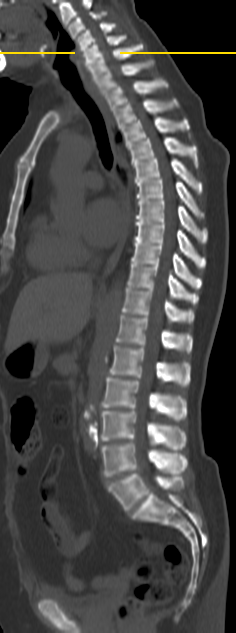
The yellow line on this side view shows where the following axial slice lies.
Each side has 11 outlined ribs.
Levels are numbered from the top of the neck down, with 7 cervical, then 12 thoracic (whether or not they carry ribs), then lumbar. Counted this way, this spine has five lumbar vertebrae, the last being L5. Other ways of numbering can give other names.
The slice is at C5.
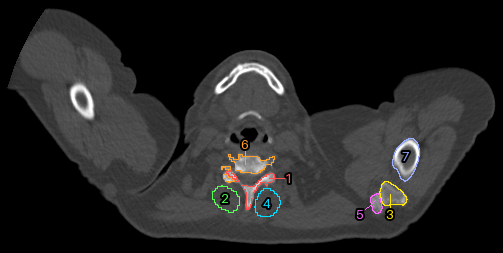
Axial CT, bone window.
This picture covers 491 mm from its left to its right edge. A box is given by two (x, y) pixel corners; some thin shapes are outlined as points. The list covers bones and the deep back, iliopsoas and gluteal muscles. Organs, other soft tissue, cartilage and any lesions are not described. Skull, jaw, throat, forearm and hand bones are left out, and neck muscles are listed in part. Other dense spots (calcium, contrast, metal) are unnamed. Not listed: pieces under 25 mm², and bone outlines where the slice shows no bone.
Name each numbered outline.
1: C6 vertebra
2: right deep back muscles (part)
3: left scapula
4: left deep back muscles (part)
5: left clavicle
6: C5 vertebra
7: left humerus
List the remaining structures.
Right humerus: (69, 81)-(94, 120)